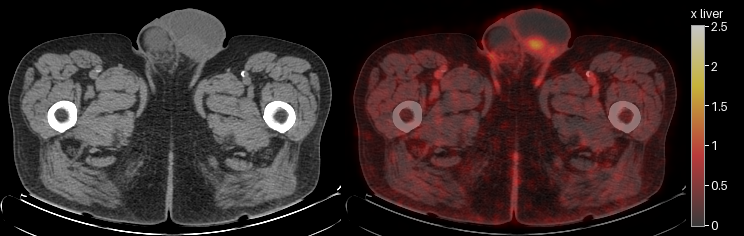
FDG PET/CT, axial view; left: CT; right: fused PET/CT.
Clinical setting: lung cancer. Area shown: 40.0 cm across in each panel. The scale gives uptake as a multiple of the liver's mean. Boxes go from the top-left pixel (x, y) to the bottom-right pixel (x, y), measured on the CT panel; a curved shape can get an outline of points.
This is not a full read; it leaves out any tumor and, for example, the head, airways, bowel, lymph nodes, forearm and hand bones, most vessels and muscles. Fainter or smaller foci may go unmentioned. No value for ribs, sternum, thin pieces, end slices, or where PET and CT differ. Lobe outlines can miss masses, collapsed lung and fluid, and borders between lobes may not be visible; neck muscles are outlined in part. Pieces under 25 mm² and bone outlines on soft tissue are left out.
Upper thighs.
[{"structure": "left gluteus maximus", "location": "(220, 148) to (294, 204)", "uptake": "about 0.3 x liver"}, {"structure": "right gluteus maximus", "location": "(43, 149) to (116, 203)", "uptake": "about 0.3 x liver"}, {"structure": "left femur", "location": "(264, 101) to (295, 132)", "uptake": "about 0.3 x liver"}, {"structure": "right femur", "location": "(48, 100) to (76, 132)", "uptake": "about 0.3 x liver"}]